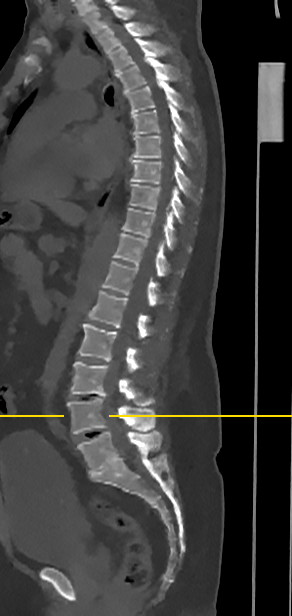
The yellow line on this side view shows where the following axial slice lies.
The slice is at L4.
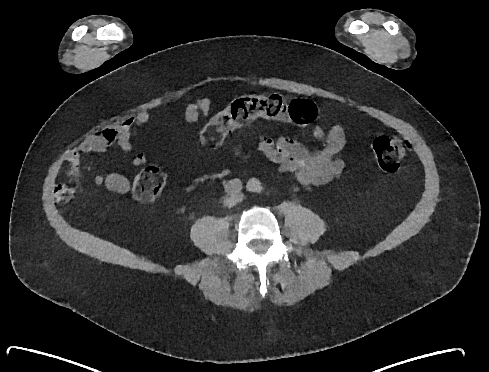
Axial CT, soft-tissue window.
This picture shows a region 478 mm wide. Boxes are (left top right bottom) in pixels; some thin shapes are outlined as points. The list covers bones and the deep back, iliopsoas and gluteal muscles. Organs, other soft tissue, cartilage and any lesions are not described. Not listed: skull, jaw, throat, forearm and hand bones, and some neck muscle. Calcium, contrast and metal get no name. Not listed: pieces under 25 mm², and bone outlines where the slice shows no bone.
[{"structure": "L4", "location": "(233 207 284 295)"}, {"structure": "part of L5", "location": "(285 252 288 261)"}, {"structure": "left paraspinal muscles", "location": "(270 256 328 303)"}, {"structure": "right paraspinal muscles", "location": "(201 267 258 309)"}, {"structure": "left psoas muscle", "location": "(281 204 321 243)"}, {"structure": "right psoas muscle", "location": "(195 217 231 252)"}]